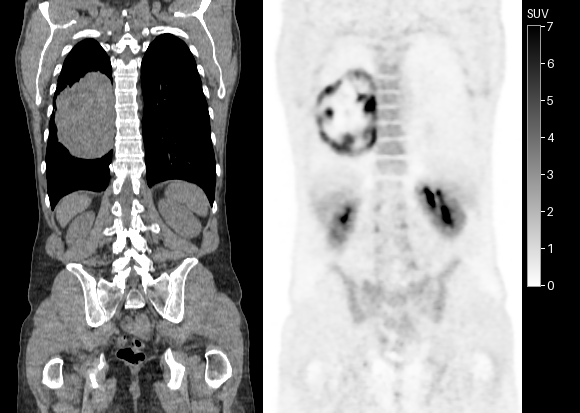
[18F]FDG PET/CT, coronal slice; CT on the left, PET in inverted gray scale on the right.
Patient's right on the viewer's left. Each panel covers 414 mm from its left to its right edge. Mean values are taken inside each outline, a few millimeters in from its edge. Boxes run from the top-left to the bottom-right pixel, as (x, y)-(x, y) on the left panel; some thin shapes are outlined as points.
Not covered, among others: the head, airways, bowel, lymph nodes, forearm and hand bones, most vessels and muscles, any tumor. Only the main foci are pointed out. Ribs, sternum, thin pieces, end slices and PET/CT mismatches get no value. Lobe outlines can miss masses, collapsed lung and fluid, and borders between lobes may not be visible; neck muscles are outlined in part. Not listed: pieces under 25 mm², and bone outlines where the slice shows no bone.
The plane lies in the back part of the trunk.
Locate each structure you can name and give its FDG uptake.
| Structure | Location | Uptake |
|---|---|---|
| left kidney | (161, 200)-(200, 236) | SUVmean 5.1 |
| right kidney | (67, 213)-(93, 242) | - |
| liver | (56, 195)-(90, 226) | SUVmean 2.1 |
| left lower lobe | (141, 47)-(214, 203) | SUVmean 0.5 |
| right lower lobe | (46, 111)-(111, 208) and outline (105, 58) (108, 58) (109, 60) (109, 64) (110, 65) (110, 71) (111, 72) (111, 80) (111, 77) (109, 76) (105, 71) (103, 71) (102, 69) (88, 69) (87, 71) (85, 72) (85, 73) (80, 73) (79, 75) (76, 75) (75, 76) (71, 76) (70, 78) (68, 79) (68, 80) (66, 80) (65, 82) (62, 83) (61, 85) (60, 85) (59, 87) (57, 88) (54, 94) (55, 92) (55, 90) (56, 89) (56, 86) (58, 82) (58, 77) (59, 76) (69, 76) (70, 74) (76, 74) (77, 72) (83, 72) (84, 70) (87, 70) (88, 69) (90, 69) (91, 67) (93, 67) (94, 65) (96, 65) (98, 62) (101, 62) (102, 60) (104, 60) | SUVmean 0.6 |
| left upper lobe | (148, 33)-(195, 69) | SUVmean 0.3 |
| right upper lobe | (60, 40)-(106, 75) | SUVmean 0.4 |
| spleen | (166, 181)-(207, 215) | SUVmean 2.8 |
| left deep back muscles | (129, 7)-(149, 38) and (151, 246)-(162, 257) | SUVmean 0.6 |
| right deep back muscles | (103, 12)-(122, 39) and (101, 255)-(108, 261) | SUVmean 0.7 |
| left gluteus maximus | (212, 299)-(240, 354) and (191, 402)-(215, 412) and (161, 394)-(174, 408) | SUVmean 0.6 |
| right gluteus maximus | (30, 301)-(67, 363) and (97, 388)-(111, 405) and (60, 406)-(73, 412) | SUVmean 0.6 |
| left gluteus medius | (186, 265)-(223, 347) | SUVmean 0.6 |
| right gluteus medius | (51, 269)-(83, 329) | SUVmean 0.5 |
| left psoas | (143, 190)-(150, 205) | - |
| right psoas | (99, 197)-(107, 224) | - |
| left ilium | (165, 258)-(196, 322) | SUVmean 1.8 |
| left hip bone | (164, 348)-(183, 389) | SUVmean 1.3 |
| right ilium | outline (67, 264) (79, 264) (80, 268) (95, 281) (94, 292) (103, 315) (103, 321) (97, 326) (90, 326) (87, 322) (84, 292) (81, 283) (66, 268) | SUVmean 1.8 |
| right hip bone | outline (100, 355) (103, 365) (94, 373) (94, 380) (96, 381) (97, 387) (92, 387) (89, 374) (94, 373) (97, 370) (100, 361) | - |
| sacrum | (142, 272)-(170, 317) and (97, 278)-(124, 321) and (125, 293)-(143, 307) | SUVmean 1.8 |
| left femur | (205, 350)-(231, 387) | SUVmean 0.3 |
| right femur | (42, 359)-(62, 387) | SUVmean 0.3 |
| left scapula | outline (202, 0) (210, 0) (202, 14) (202, 20) (212, 40) (215, 61) (220, 69) (224, 90) (222, 97) (218, 96) (220, 72) (214, 61) (213, 47) (199, 19) (193, 15) (188, 17) (176, 17) (175, 15) (176, 12) (190, 14) (196, 11) | SUVmean 0.7 |
| right scapula | outline (43, 2) (47, 4) (47, 15) (53, 25) (62, 26) (71, 21) (74, 22) (67, 27) (56, 27) (45, 47) (37, 77) (37, 92) (39, 95) (39, 103) (37, 104) (36, 79) (38, 65) (43, 47) (50, 34) (49, 25) (39, 8) (39, 5) | SUVmean 0.9 |
| vertebrae (parts of 16 levels) | (122, 11)-(125, 17) and (125, 23)-(128, 31) and (142, 28)-(147, 36) and (118, 33)-(136, 45) and (111, 44)-(124, 52) and (129, 44)-(138, 53) and (114, 60)-(136, 76) and (115, 77)-(136, 92) and (115, 93)-(135, 106) and (115, 107)-(138, 122) and (115, 123)-(140, 138) and (115, 141)-(142, 155) and (112, 158)-(144, 177) and (113, 179)-(122, 192) and (132, 179)-(138, 192) and (131, 200)-(142, 215) and (111, 202)-(119, 215) and outline (137, 216) (139, 216) (145, 227) (155, 223) (158, 231) (151, 231) (148, 227) (144, 231) (139, 229) (138, 234) (141, 237) (139, 249) (136, 249) (131, 239) (125, 236) (122, 249) (119, 250) (117, 247) (117, 234) (105, 234) (105, 228) (112, 227) (114, 220) (117, 220) (120, 232) (124, 228) (127, 232) (129, 228) (135, 230) and (132, 218)-(134, 226) and (141, 239)-(149, 252) and (112, 243)-(117, 252) and (115, 250)-(146, 268) and (135, 260)-(154, 277) and (111, 262)-(116, 271) and (118, 269)-(128, 280) | SUVmean 1.9 |
| right ribs | (73, 30)-(98, 38) and (101, 44)-(110, 50) and (61, 46)-(70, 55) and (111, 56)-(115, 68) and (54, 65)-(60, 75) and (50, 84)-(55, 94) and (47, 105)-(51, 117) and (44, 130)-(47, 141) and (42, 162)-(44, 173) and (109, 165)-(112, 169) and (45, 195)-(48, 206) | - |
| left ribs | (151, 26)-(187, 38) and (141, 42)-(147, 50) and (190, 46)-(197, 57) and (137, 58)-(140, 66) and (197, 65)-(203, 76) and (203, 86)-(208, 97) and (208, 109)-(212, 119) and (211, 134)-(214, 143) and (216, 165)-(219, 175) and (213, 202)-(216, 212) | - |
On PET there is increased uptake at (158, 186)-(191, 227), in or next to the left kidney (peak above SUV 7, the top of the scale). Increased uptake in or close to the right kidney lies at (74, 207)-(88, 229); peak above SUV 7, the top of the scale.
Increased uptake in the chest, right of the midline covers (93, 93)-(115, 150) (peak above SUV 7, the top of the scale). Increased uptake in the chest, right of the midline, next to the right lower lobe covers (53, 107)-(91, 155) (peak SUV 6.8 in this picture). A focus of increased uptake lies in the chest, right of the midline, next to the right lower lobe, at (54, 81)-(77, 103); peak SUV 6.7 in this picture. A focus of increased uptake lies in the chest, right of the midline, next to the right lower lobe, at (88, 70)-(113, 90); peak SUV 4.1 in this picture.